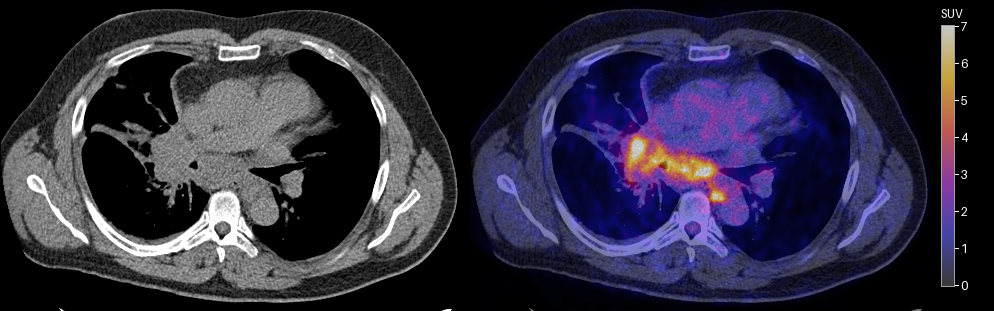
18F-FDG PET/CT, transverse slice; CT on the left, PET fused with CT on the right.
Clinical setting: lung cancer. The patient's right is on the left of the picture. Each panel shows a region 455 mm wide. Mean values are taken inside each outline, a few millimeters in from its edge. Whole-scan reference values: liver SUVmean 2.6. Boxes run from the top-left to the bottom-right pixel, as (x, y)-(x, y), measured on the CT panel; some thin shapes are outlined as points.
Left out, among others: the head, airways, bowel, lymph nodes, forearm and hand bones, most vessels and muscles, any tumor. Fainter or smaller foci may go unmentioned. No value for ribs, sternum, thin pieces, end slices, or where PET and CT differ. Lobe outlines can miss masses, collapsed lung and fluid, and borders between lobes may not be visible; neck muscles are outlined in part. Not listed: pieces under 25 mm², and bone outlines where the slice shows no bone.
Chest.
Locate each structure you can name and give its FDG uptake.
| Structure | Location | Uptake |
|---|---|---|
| left lower lobe | (254, 178)-(374, 260) | SUVmean 0.6, well below the liver |
| right lower lobe | (83, 138)-(208, 237) | SUVmean 0.7, well below the liver |
| right middle lobe | (101, 91)-(167, 132) and (148, 79)-(175, 122) and (135, 85)-(148, 91) | - |
| left upper lobe | (291, 50)-(379, 183) | SUVmean 0.6, well below the liver |
| right upper lobe | outline (154, 53) (179, 54) (190, 60) (169, 73) (160, 89) (152, 89) (151, 84) (149, 87) (135, 84) (104, 95) (100, 103) (114, 124) (112, 126) (104, 122) (108, 121) (106, 118) (101, 118) (95, 121) (92, 132) (107, 135) (119, 144) (92, 140) (87, 135) (84, 118) (95, 94) (109, 79) (117, 77) (121, 65) | SUVmean 0.5, well below the liver |
| aorta | (212, 82)-(254, 124) and (249, 194)-(279, 226) | SUVmean 1.9, below the liver |
| pulmonary artery | (198, 81)-(314, 150) and (289, 178)-(302, 195) | SUVmean 1.8, below the liver |
| left deep back muscles | (226, 248)-(265, 278) | SUVmean 0.7 |
| right deep back muscles | (175, 244)-(216, 270) | SUVmean 0.9 |
| left scapula | outline (413, 190) (418, 192) (418, 199) (396, 217) (389, 233) (379, 243) (370, 246) (386, 230) (394, 210) | - |
| right scapula | outline (30, 175) (37, 176) (43, 182) (51, 203) (83, 234) (86, 241) (75, 235) (58, 218) (42, 193) (28, 185) (27, 179) | SUVmean 1.3 |
| sternum | (218, 45)-(260, 60) | - |
| vertebrae (parts of two levels) | outline (217, 193) (231, 193) (237, 199) (236, 230) (256, 248) (254, 257) (234, 243) (220, 243) (232, 229) (225, 220) (213, 225) (217, 241) (209, 237) (188, 249) (184, 247) (209, 226) (209, 207) and (217, 247)-(223, 260) | SUVmean 1.6 |
| right ribs | (107, 45)-(146, 66) and (72, 99)-(85, 137) and outline (86, 199) (121, 238) (147, 247) (177, 239) (195, 225) (204, 212) (208, 220) (180, 249) (138, 255) (118, 246) (104, 234) (92, 217) | - |
| left ribs | (338, 59)-(348, 67) and (371, 94)-(385, 124) and (372, 162)-(387, 203) and (239, 219)-(253, 239) | - |
Increased uptake in the chest, right of the midline covers (154, 134)-(255, 203) (peak above SUV 7, the top of the scale).